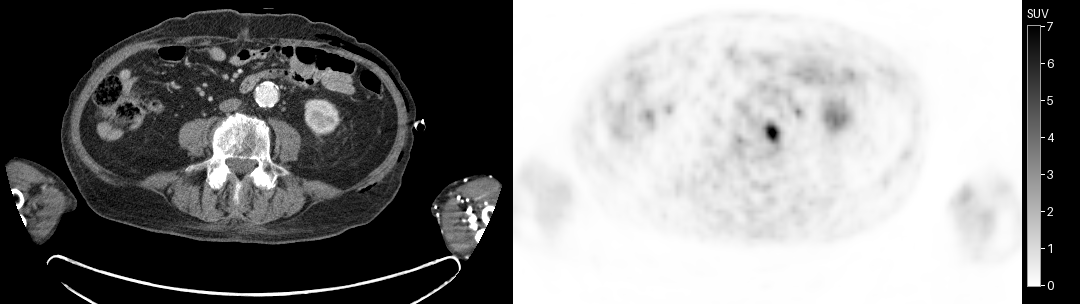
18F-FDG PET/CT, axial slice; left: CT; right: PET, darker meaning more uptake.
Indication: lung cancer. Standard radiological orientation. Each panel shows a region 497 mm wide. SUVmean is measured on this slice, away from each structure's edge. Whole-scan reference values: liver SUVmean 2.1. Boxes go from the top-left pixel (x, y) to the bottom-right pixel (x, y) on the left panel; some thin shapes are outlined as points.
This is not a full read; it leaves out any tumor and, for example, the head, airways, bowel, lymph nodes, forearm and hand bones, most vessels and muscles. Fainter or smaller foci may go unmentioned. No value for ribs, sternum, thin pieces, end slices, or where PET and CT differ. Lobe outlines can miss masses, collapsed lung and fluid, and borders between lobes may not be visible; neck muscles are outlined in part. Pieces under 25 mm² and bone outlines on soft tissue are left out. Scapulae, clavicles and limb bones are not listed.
The slice passes through the abdomen.
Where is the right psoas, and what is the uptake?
At (181, 119) to (210, 154); SUVmean 0.7.
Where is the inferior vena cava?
At (220, 98) to (240, 111).
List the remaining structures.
Vertebrae (parts of two levels): (186, 113) to (287, 188) and (214, 172) to (225, 186) and (255, 175) to (265, 184) and (235, 181) to (240, 198); SUVmean 1.3 away from the focus
Right deep back muscles: (171, 178) to (230, 221); SUVmean 0.7
Left psoas: (272, 121) to (299, 161); SUVmean 0.6
Aorta: (254, 82) to (277, 106); SUVmean 1.4, below the liver
Left deep back muscles: (246, 181) to (303, 223); SUVmean 0.8
Left kidney: (304, 99) to (339, 134); SUVmean 2.8, above the liver
Focal uptake in the spine, at (253, 125) to (265, 140): peak above SUV 7, the top of the scale.